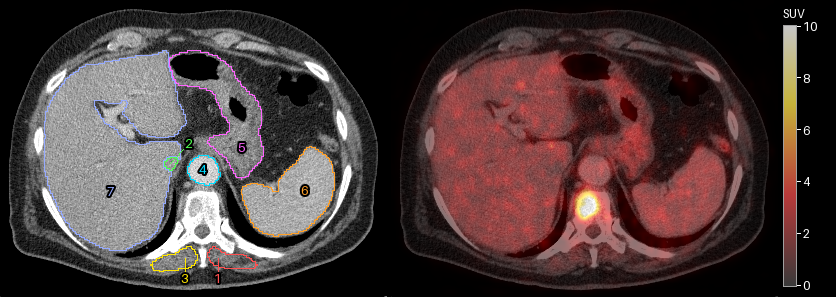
PET/CT with FDG, axial view; CT on the left, PET fused with CT on the right.
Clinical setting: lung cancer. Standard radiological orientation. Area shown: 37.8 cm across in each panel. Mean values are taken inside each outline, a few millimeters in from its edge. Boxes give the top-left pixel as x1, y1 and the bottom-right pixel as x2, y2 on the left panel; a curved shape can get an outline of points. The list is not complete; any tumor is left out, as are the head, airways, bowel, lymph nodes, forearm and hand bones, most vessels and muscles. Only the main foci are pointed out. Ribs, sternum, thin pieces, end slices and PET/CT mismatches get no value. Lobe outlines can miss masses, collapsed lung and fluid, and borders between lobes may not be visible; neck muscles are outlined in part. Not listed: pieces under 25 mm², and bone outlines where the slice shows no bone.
Lower chest and upper abdomen.
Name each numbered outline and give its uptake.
1: left deep back muscles, SUVmean 0.9
2: inferior vena cava
3: right deep back muscles, SUVmean 1.2
4: aorta, SUVmean 2.1
5: stomach, SUVmean 1.8
6: spleen, SUVmean 2.3
7: liver, SUVmean 2.1
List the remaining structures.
Left lower lobe: outline 229,191 249,227 264,237 295,237 311,231 320,223 305,239 286,247 256,245 239,234 227,203
Right lower lobe: outline 173,203 174,222 168,237 148,253 126,256 127,252 134,252 146,246 164,230 172,213
Portal and splenic vein: x1=102 y1=101 x2=134 y2=139
Vertebrae (parts of two levels): x1=172 y1=191 x2=234 y2=253 and x1=199 y1=248 x2=206 y2=265; SUVmean 1.9 away from the focus
Right ribs: x1=47 y1=71 x2=64 y2=91 and x1=35 y1=129 x2=41 y2=153 and outline 42,189 48,192 58,216 69,233 88,250 65,233 47,206 and outline 178,222 182,224 183,230 170,249 158,256 147,257 171,237
Left ribs: x1=306 y1=63 x2=328 y2=80 and x1=336 y1=112 x2=346 y2=139 and x1=321 y1=166 x2=349 y2=230 and outline 225,220 235,237 237,235 256,248 280,254 259,256 234,244 232,237 222,230
There is a focus of increased uptake at the edge of the spine (peak above SUV 10, the top of the scale), at x1=183 y1=188 x2=210 y2=221.